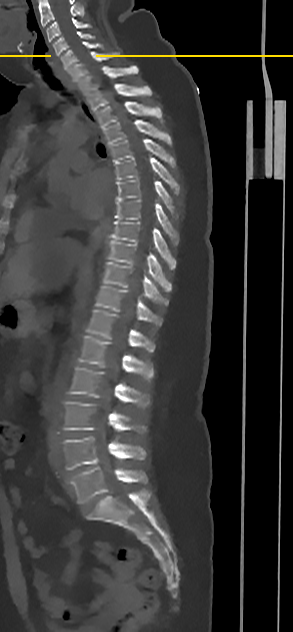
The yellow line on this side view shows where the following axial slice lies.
The line crosses the C5 vertebral body.
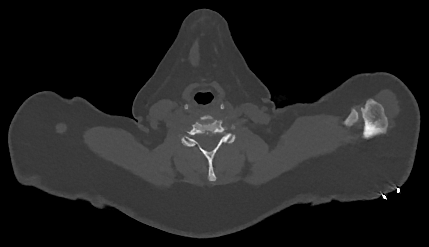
Axial CT, bone window.
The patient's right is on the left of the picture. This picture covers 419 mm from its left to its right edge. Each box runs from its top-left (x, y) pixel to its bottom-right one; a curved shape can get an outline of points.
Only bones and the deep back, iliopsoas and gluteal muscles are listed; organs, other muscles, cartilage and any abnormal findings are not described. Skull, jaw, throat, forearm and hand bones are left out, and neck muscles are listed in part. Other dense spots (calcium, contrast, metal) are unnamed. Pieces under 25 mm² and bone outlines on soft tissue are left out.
On this slice:
- C5 vertebra: (186, 118) to (226, 135)
- Part of C6: outline (229, 133) (234, 136) (234, 140) (224, 143) (217, 150) (213, 160) (214, 180) (211, 180) (209, 166) (203, 153) (196, 145) (187, 145) (183, 140) (184, 136) (199, 144) (206, 152) (213, 152)
- Left clavicle: (341, 107) to (360, 126)
- Left scapula: (361, 98) to (388, 145)
- Left deep back muscles (part): (216, 150) to (241, 178)
- Right deep back muscles (part): (177, 156) to (201, 178)